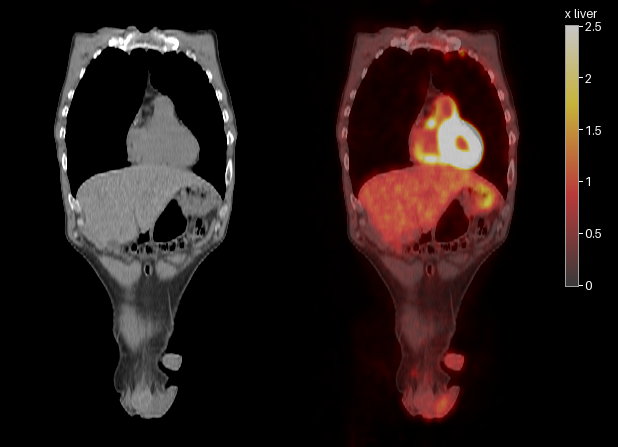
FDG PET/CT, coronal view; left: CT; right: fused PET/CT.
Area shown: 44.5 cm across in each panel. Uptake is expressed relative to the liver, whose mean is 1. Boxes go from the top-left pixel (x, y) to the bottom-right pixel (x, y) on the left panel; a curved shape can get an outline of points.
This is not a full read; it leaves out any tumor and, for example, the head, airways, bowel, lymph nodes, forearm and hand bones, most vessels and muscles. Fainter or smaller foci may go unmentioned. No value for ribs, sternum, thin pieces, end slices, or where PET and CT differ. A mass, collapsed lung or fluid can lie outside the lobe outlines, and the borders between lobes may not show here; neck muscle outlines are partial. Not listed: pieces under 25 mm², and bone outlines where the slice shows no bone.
The plane lies in the front part of the trunk.
The gallbladder is at (107, 241) to (119, 249). The liver is at (77, 166) to (202, 249), mean uptake on this slice 1.0 times the whole liver's mean. Lower lobe of the left lung (194, 153) to (225, 196): about 0.2 x liver. Lower lobe of the right lung, (67, 153) to (128, 196), about 0.2 x liver. Middle lobe of the right lung (66, 106) to (134, 158): about 0.2 x liver. Upper lobe of the left lung, (147, 50) to (226, 158), about 0.2 x liver. Upper lobe of the right lung, (72, 50) to (146, 112), about 0.1 x liver. Stomach with its contents, (149, 184) to (216, 243), about 0.7 x liver. The heart muscle is at outline (176, 122) (179, 125) (186, 125) (187, 128) (194, 131) (199, 141) (201, 149) (196, 162) (193, 162) (192, 165) (173, 165) (172, 162) (168, 162) (168, 159) (165, 158) (160, 149) (162, 131) (168, 125) (175, 125), above the display maximum of 2.5 x liver. Right atrium (124, 113) to (141, 158): about 0.9 x liver. Left ventricle (170, 131) to (196, 162): above the display maximum of 2.5 x liver. The right ventricle is at (138, 103) to (176, 165), about 1.6 x liver. The pulmonary artery is at (154, 94) to (172, 105). The sternum is at (123, 31) to (165, 49). Right ribs: (94, 50) to (99, 58) and (80, 69) to (84, 77) and (69, 91) to (73, 99) and (63, 106) to (67, 115) and (60, 128) to (64, 137) and (62, 153) to (66, 171) and (69, 194) to (75, 205). Left ribs: (187, 53) to (194, 58) and (206, 72) to (210, 80) and (216, 91) to (221, 99) and (222, 113) to (227, 121) and (227, 131) to (232, 143) and (225, 159) to (231, 183).